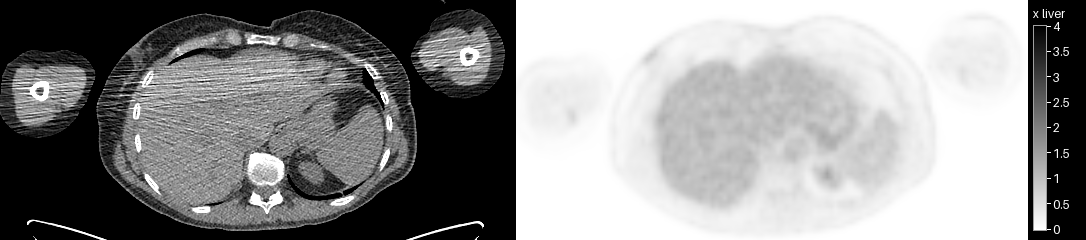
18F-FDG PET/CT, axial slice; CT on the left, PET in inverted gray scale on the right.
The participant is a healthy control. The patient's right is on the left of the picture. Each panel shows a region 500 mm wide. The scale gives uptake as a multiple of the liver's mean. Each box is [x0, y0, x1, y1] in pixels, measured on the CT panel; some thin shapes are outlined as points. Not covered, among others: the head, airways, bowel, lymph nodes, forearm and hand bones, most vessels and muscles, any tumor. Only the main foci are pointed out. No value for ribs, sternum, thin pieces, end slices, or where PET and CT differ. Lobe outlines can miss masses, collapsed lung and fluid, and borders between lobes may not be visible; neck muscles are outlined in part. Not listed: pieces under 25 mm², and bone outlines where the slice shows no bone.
Level of the lung bases and upper abdomen.
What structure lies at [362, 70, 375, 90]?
Upper lobe of the left lung.
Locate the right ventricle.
At [308, 60, 327, 74].
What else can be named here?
Sternum: [248, 35, 274, 43]
Lower lobe of the left lung: [288, 176, 340, 199] and [371, 90, 381, 103] and [345, 187, 355, 193]
Right humerus: [30, 81, 49, 100]; about 0.3 x liver
Left humerus: [460, 47, 479, 65]; about 0.3 x liver
IVC: [241, 134, 255, 149]
Vertebrae (parts of two levels): [249, 154, 282, 174] and [271, 192, 280, 198] and [251, 194, 259, 199] and [249, 199, 282, 211]
Liver: [141, 54, 314, 202]; here 1.0 times the whole liver's mean
Middle lobe of the right lung: [175, 48, 201, 60]
Aorta: [270, 136, 294, 156]; about 0.9 x liver
Stomach with its contents: [285, 105, 334, 150]; about 1.0 x liver
Right ribs: [143, 72, 153, 87] and [134, 105, 139, 119] and [135, 135, 140, 151] and [146, 174, 160, 194] and [194, 206, 210, 211]
Spleen: [316, 107, 381, 184]; about 0.8 x liver
Left paraspinal muscles: [272, 203, 323, 221]; about 0.3 x liver
Left kidney: [301, 164, 320, 181]
Right paraspinal muscles: [218, 205, 263, 221]; about 0.2 x liver
Left ribs: [365, 65, 377, 77] and [380, 92, 387, 104] and [386, 117, 391, 130] and [380, 149, 388, 170] and [331, 197, 351, 205]